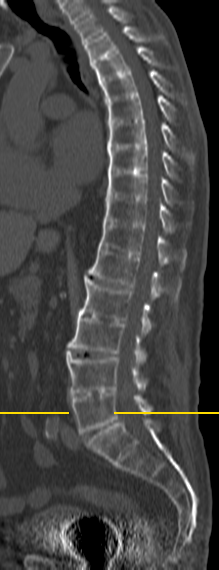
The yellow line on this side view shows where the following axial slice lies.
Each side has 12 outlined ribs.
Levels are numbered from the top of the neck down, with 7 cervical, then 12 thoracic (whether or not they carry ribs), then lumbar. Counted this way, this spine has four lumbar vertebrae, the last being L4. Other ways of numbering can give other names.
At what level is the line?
The line crosses the L4 vertebral body.
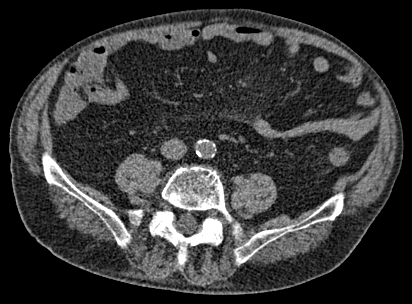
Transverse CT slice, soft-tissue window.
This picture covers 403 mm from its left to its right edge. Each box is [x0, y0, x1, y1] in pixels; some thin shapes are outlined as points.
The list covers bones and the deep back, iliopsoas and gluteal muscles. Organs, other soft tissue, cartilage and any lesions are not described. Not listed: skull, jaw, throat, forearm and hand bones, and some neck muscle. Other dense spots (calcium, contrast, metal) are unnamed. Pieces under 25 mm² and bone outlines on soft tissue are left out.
The L4 vertebra is at [161, 168, 231, 221] and outline 164,220 171,220 171,227 186,239 197,236 204,226 208,226 214,241 187,244 185,259 181,262 178,258 180,245 155,233. Left ilium at outline 338,192 343,194 339,215 278,236 239,265 235,264 235,249 255,234 302,222. The right ilium is at outline 44,152 48,152 66,178 80,191 116,214 131,237 125,247 118,245 112,231 93,210 59,185 47,181 41,162. The sacrum is at [129, 209, 143, 225] and [232, 223, 240, 236]. Left deep back muscles at [189, 249, 231, 282]. Right deep back muscles at [132, 231, 174, 276]. Left gluteus medius at [254, 222, 331, 264]. The right gluteus medius is at [47, 186, 109, 241]. The left psoas is at [232, 174, 274, 213]. Right psoas at [118, 155, 159, 196]. Right iliacus at [84, 188, 109, 204].